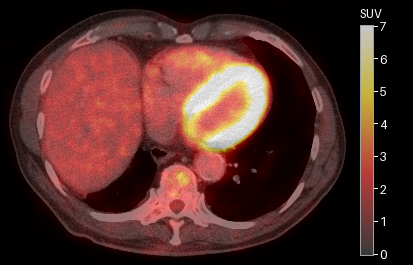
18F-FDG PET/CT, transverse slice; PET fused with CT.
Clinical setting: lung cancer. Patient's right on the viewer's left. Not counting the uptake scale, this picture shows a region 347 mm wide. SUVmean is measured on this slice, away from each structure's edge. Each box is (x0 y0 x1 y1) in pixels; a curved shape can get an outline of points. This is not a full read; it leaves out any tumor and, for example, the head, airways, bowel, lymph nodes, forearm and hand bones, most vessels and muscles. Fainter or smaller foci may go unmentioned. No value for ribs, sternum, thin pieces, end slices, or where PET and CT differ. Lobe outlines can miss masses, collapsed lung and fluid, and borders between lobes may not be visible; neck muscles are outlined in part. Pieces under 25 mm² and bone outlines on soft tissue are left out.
Lower chest and upper abdomen.
| Structure | Location | Uptake |
|---|---|---|
| liver | (45 41 141 189) | SUVmean 2.1 |
| left lower lobe | (205 119 313 220) | SUVmean 0.5 |
| right lower lobe | (85 150 156 211) | SUVmean 0.4 |
| left upper lobe | (245 38 315 124) | SUVmean 0.4 |
| myocardium | outline 246,61 258,62 269,72 272,103 255,132 235,143 220,143 214,138 236,132 252,121 259,111 265,94 260,73 246,69 229,78 210,97 200,101 190,117 186,114 185,104 191,93 209,76 | above SUV 7, the top of the scale |
| left atrium | (186 119 213 140) | SUVmean 3.8 |
| right atrium | (142 75 182 140) | SUVmean 2.0 |
| left ventricle | (191 70 264 137) | SUVmean 4.8 |
| right ventricle | (148 45 247 106) | SUVmean 2.6 |
| aorta | (194 152 224 181) | SUVmean 2.1 |
| inferior vena cava | (157 133 173 144) | - |
| left deep back muscles | (180 222 232 243) | SUVmean 0.9 |
| right deep back muscles | (119 222 170 241) | SUVmean 0.8 |
| sternum | (175 33 191 42) | - |
| vertebrae (parts of two levels) | (140 164 207 226) and (171 219 182 243) | SUVmean 2.8 |
| right ribs | (71 32 94 48) and (40 72 50 92) and (37 113 42 137) and (46 162 65 195) and outline 152,190 157,200 138,219 102,220 91,214 118,215 131,212 150,198 | - |
| left ribs | (274 38 302 66) and (313 89 321 112) and (311 136 318 160) and (279 182 302 212) and outline 200,195 203,196 206,209 217,218 231,222 252,222 252,225 245,228 231,228 210,222 197,207 | - |